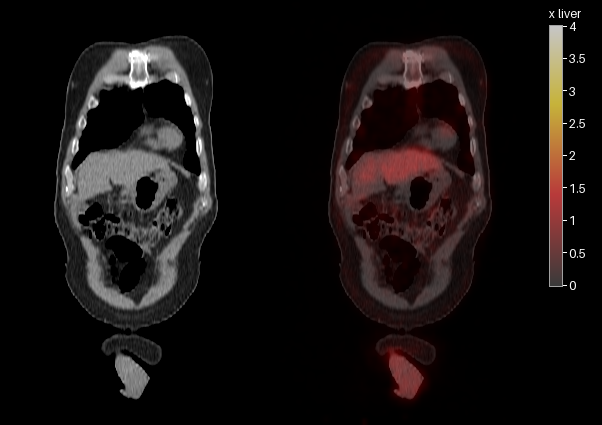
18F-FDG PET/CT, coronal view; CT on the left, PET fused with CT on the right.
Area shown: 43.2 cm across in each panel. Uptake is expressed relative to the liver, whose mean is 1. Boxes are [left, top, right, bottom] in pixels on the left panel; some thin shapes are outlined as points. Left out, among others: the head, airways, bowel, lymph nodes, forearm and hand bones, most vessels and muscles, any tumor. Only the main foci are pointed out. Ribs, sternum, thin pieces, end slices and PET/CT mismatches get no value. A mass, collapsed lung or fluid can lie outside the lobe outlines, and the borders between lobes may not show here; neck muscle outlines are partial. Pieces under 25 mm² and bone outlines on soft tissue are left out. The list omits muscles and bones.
The plane lies in the front part of the trunk.
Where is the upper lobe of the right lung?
At [102, 87, 142, 102].
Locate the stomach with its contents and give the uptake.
At [119, 169, 176, 211]; about 0.2 x liver.
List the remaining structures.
Liver: [74, 150, 169, 208]; mean uptake on this slice 0.8 times the whole liver's mean
Heart muscle: [165, 128, 182, 149]
Upper lobe of the left lung: outline 159,81 169,81 170,84 178,84 179,87 182,87 184,102 191,109 199,171 195,171 194,168 187,168 185,165 184,159 189,147 187,146 186,134 182,128 172,118 168,118 167,115 152,115 152,112 147,108 145,102 146,84 158,84; about 0.2 x liver
Lower lobe of the right lung: [72, 153, 85, 165]
Middle lobe of the right lung: [78, 103, 142, 152]; about 0.1 x liver
Right ventricle: [146, 128, 166, 149]
Gallbladder: [76, 200, 86, 211]